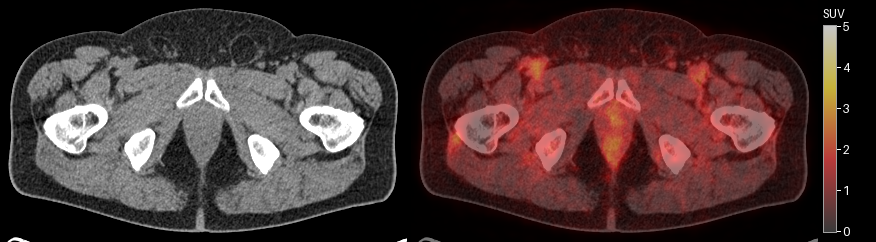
18F-FDG PET/CT, axial slice; CT on the left, PET fused with CT on the right.
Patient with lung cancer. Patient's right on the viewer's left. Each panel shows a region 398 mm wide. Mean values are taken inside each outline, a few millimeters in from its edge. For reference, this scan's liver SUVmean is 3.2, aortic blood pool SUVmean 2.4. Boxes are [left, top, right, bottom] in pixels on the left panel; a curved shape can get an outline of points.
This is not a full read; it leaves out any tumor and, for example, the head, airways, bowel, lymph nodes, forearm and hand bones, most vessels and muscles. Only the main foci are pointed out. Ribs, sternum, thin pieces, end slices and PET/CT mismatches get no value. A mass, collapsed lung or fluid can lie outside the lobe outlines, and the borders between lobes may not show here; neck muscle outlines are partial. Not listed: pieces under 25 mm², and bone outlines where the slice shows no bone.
The slice passes through the pelvis.
Anatomy and uptake:
Left gluteus maximus: [219, 155, 362, 213]; SUVmean about 0.7
Right gluteus maximus: [41, 151, 181, 210]; SUVmean about 0.8
Left iliopsoas: [299, 79, 323, 101]; SUVmean about 1.0
Right iliopsoas: [82, 72, 109, 99]; SUVmean about 0.9
Left ischium: [247, 134, 278, 173]; SUVmean about 1.4
Left pubic body: [206, 79, 229, 111]; SUVmean about 1.6
Right ischium: [124, 129, 154, 170]; SUVmean about 1.5
Right pubic bone: [176, 79, 201, 108]; SUVmean about 1.6
Left femur: [299, 106, 362, 151]; SUVmean about 0.9
Right femur: [45, 104, 108, 152]; SUVmean about 0.8